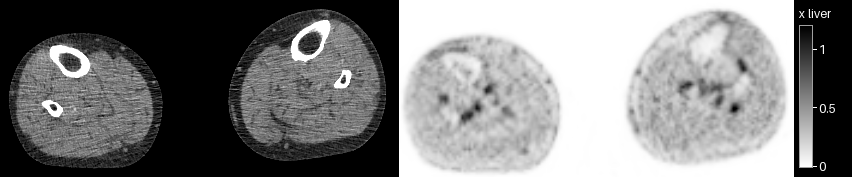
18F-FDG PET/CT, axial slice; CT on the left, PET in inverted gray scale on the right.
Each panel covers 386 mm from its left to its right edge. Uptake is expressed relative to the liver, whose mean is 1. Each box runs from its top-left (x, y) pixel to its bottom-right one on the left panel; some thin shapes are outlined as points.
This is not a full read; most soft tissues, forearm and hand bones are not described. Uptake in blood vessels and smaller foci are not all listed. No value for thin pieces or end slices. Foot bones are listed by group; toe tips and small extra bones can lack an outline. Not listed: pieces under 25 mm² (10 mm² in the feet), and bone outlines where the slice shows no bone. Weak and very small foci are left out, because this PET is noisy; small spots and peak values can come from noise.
The slice passes through the lower legs.
[{"structure": "left fibula", "location": "(334, 70) to (351, 88)"}, {"structure": "right fibula", "location": "(42, 100) to (62, 117)"}, {"structure": "left tibia", "location": "(290, 20) to (330, 61)", "uptake": "mean uptake 0.1 times the liver's"}, {"structure": "right tibia", "location": "(49, 45) to (89, 78)", "uptake": "mean uptake 0.2 times the liver's"}]